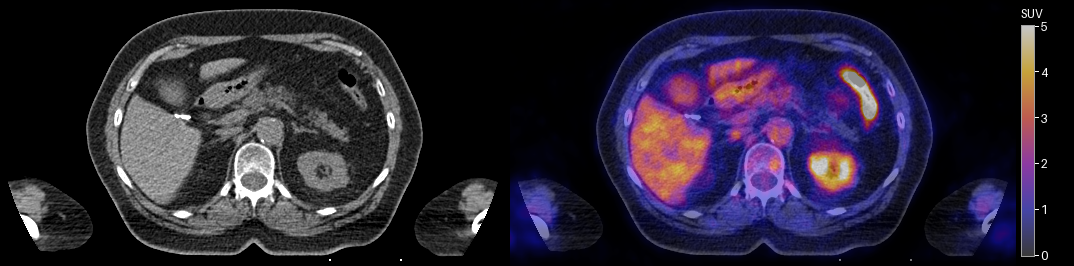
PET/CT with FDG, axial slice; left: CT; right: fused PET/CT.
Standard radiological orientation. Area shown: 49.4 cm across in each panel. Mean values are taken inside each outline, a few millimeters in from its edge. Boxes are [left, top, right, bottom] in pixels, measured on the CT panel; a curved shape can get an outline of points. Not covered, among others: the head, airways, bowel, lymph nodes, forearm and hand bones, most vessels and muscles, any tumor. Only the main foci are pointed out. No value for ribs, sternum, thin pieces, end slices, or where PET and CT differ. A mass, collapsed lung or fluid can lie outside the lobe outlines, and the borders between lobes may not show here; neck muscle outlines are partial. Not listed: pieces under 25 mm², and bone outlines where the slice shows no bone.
Abdomen.
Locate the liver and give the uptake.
At [120, 95, 200, 204] and [200, 58, 244, 77] and [160, 82, 182, 102]; SUVmean about 3.0.
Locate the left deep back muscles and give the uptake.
At [260, 200, 313, 231]; SUVmean about 0.8.
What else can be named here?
Left adrenal gland: [292, 123, 316, 133]
Vertebra: [234, 143, 274, 207]; SUVmean about 2.0
Right ribs: [128, 78, 134, 88] and [115, 109, 120, 124] and [117, 166, 131, 187] and [220, 184, 229, 194] and [174, 211, 190, 216]
Pancreas: [241, 86, 293, 108] and [308, 109, 347, 141]; SUVmean about 1.8
Right deep back muscles: [194, 199, 248, 230]; SUVmean about 0.9
Left kidney: [297, 151, 348, 190]; SUVmean about 4.2
Stomach: [205, 68, 265, 104]; SUVmean about 3.1
Left humerus: [472, 220, 478, 231]
Portal and splenic vein: [218, 109, 248, 124] and [277, 103, 294, 113]
Right adrenal gland: [215, 137, 227, 141]
Aorta: [255, 117, 282, 144]; SUVmean about 2.4
Left ribs: [377, 78, 384, 94] and [388, 112, 393, 127] and [374, 168, 388, 185] and [276, 184, 290, 197] and [317, 208, 334, 214]
Right humerus: [25, 218, 39, 238]
Inferior vena cava: [218, 128, 240, 136]
On PET there is increased uptake at [302, 158, 317, 174] and [329, 162, 338, 179], in or next to the left kidney (brightest of these: peak over SUV 5, where the scale ends).
There is increased uptake outside the named organs at [333, 71, 366, 118] (peak over SUV 5, where the scale ends).